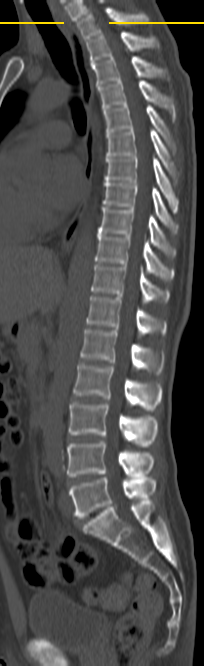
The yellow line on this side view shows where the following axial slice lies.
The line crosses the T1 vertebral body.
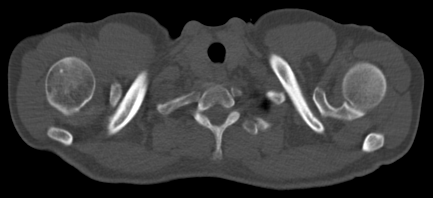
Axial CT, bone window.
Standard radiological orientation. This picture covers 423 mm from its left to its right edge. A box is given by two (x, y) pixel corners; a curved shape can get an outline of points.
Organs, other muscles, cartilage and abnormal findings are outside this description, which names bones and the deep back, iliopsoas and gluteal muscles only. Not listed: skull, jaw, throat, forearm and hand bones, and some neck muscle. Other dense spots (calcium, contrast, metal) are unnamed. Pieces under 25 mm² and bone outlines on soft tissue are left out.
[{"structure": "T1 vertebra", "location": "outline (214, 87) (225, 88) (233, 97) (233, 106) (215, 103) (199, 113) (212, 125) (221, 125) (229, 114) (239, 113) (237, 120) (222, 131) (221, 158) (214, 158) (217, 147) (214, 133) (192, 115) (203, 93)"}, {"structure": "part of T2", "location": "(243, 121)-(256, 133)"}, {"structure": "left 1st rib", "location": "(266, 91)-(284, 104)"}, {"structure": "left 2nd rib", "location": "(254, 118)-(270, 129)"}, {"structure": "right 1st rib", "location": "(157, 93)-(197, 113)"}, {"structure": "left clavicle", "location": "outline (270, 53) (278, 54) (289, 66) (302, 96) (324, 124) (323, 133) (312, 129) (299, 114) (290, 91) (269, 63)"}, {"structure": "right clavicle", "location": "outline (145, 69) (147, 82) (137, 110) (120, 129) (107, 134) (105, 118) (117, 109)"}, {"structure": "left humerus", "location": "(341, 62)-(386, 109)"}, {"structure": "right humerus", "location": "(45, 56)-(95, 115)"}, {"structure": "left scapula", "location": "(313, 88)-(371, 123) and (362, 133)-(383, 152)"}, {"structure": "right scapula", "location": "outline (115, 84) (120, 88) (121, 100) (110, 115) (105, 117) (101, 113) (80, 112) (90, 104) (97, 109) (107, 110) (110, 107) (111, 89) and (47, 127)-(72, 145)"}, {"structure": "left deep back muscles", "location": "(225, 127)-(254, 157)"}, {"structure": "right deep back muscles", "location": "(178, 124)-(211, 152)"}]